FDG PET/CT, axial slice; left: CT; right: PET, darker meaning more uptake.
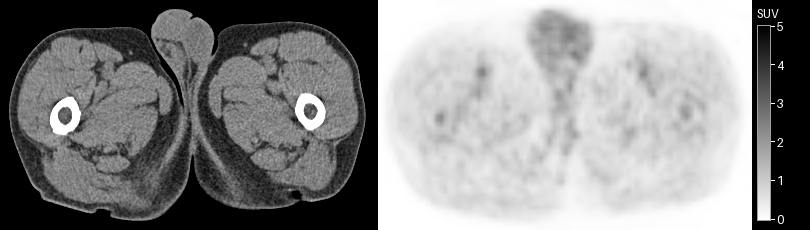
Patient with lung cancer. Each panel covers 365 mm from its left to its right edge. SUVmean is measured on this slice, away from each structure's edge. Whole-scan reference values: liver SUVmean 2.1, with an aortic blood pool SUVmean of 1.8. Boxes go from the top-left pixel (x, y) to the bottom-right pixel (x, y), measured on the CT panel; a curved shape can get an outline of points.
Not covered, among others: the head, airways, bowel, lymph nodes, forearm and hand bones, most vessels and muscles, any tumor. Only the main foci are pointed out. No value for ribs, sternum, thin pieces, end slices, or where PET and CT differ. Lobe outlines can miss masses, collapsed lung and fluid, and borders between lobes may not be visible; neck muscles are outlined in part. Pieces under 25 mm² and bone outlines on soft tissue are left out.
Upper thighs.
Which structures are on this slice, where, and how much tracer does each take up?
Left gluteus maximus (284, 144) to (331, 182): SUVmean about 0.7. The right gluteus maximus is at (47, 150) to (124, 199), SUVmean about 0.7. Left femur, (295, 93) to (325, 129), SUVmean about 1.3. Right femur (50, 97) to (80, 135): SUVmean about 1.3.